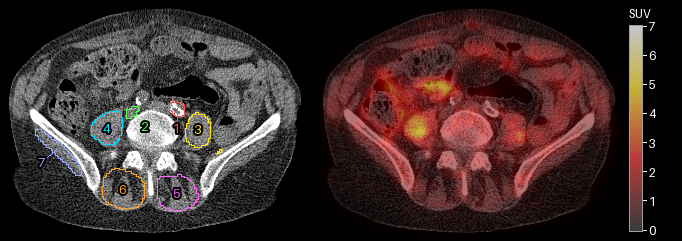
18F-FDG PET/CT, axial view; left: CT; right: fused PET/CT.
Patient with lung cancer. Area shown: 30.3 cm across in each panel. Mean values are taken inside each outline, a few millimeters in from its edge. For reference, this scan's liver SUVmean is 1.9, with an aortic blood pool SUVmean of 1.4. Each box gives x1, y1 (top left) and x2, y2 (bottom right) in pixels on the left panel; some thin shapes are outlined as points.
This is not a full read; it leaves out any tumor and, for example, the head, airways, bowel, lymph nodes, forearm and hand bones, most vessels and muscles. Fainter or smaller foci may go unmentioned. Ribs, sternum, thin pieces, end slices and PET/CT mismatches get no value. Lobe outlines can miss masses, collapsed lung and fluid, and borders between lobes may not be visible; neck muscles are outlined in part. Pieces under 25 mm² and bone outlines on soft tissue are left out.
Lower abdomen, at the iliac crests.
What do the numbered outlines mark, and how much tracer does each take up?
1: left common iliac artery
2: right iliac vein
3: left psoas, SUVmean 2.3
4: right psoas
5: left deep back muscles, SUVmean 0.9
6: right deep back muscles, SUVmean 0.8
7: right gluteus medius, SUVmean 1.1
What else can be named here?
Right iliac artery: x1=135 y1=91 x2=147 y2=104
Left iliac vein: x1=148 y1=100 x2=168 y2=111
Left gluteus medius: outline 266,136 271,136 271,142 261,155 220,178 232,157; SUVmean 1.0
Left ilium: outline 274,112 279,112 278,127 231,156 214,177 210,192 202,196 200,179 206,165 250,136; SUVmean 1.6
Right ilium: outline 31,108 93,159 99,173 96,192 89,188 82,166 69,149 32,121; SUVmean 1.8
Vertebrae (parts of two levels): x1=126 y1=111 x2=178 y2=144 and x1=109 y1=151 x2=116 y2=158 and x1=123 y1=151 x2=139 y2=167 and x1=162 y1=153 x2=176 y2=170 and x1=132 y1=157 x2=142 y2=168 and x1=157 y1=157 x2=167 y2=168 and x1=148 y1=173 x2=153 y2=195; SUVmean 2.1
Focal uptake in the right psoas, at x1=97 y1=121 x2=111 y2=136: peak SUV 5.4 in this picture.
There is also increased uptake at x1=112 y1=82 x2=135 y2=91 (peak SUV 4.9 in this picture), outside the named organs.